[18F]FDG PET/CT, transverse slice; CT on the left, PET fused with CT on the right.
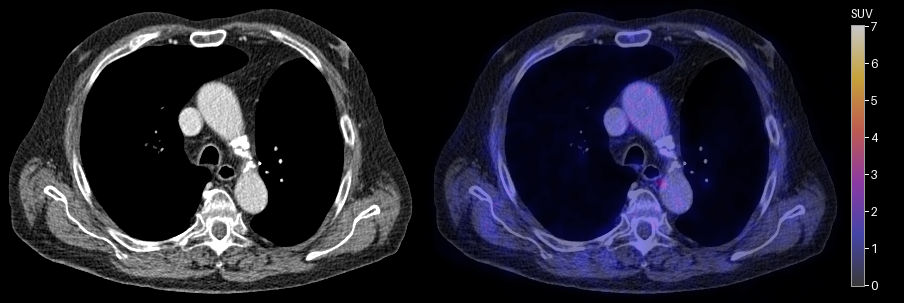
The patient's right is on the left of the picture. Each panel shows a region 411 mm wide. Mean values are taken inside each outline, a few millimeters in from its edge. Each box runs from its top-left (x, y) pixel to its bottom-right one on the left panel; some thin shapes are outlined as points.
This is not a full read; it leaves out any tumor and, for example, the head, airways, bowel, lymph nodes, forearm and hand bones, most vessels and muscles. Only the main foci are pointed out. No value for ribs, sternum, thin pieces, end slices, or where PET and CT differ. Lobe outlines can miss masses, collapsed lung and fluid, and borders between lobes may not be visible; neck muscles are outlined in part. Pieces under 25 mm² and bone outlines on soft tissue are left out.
The slice passes through the chest.
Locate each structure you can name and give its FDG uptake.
Outlined structures:
Left lower lobe: (251, 215) to (303, 244)
Right lower lobe: (103, 175) to (204, 239); SUVmean about 0.3
Left upper lobe: (257, 58) to (343, 238); SUVmean about 0.2
Right upper lobe: (80, 46) to (246, 205); SUVmean about 0.3
Aorta: (197, 83) to (242, 139) and (234, 169) to (267, 213); SUVmean about 1.5
Left deep back muscles: (223, 248) to (259, 270); SUVmean about 0.8
Right deep back muscles: (174, 248) to (212, 268); SUVmean about 1.0
Left scapula: outline (373, 205) (378, 207) (379, 212) (358, 220) (351, 235) (344, 242) (325, 253) (307, 258) (312, 252) (327, 250) (342, 241) (350, 233) (357, 216)
Right scapula: outline (47, 186) (54, 187) (65, 197) (69, 214) (86, 230) (108, 239) (125, 256) (119, 257) (115, 248) (106, 240) (85, 232) (68, 216) (65, 204) (44, 191)
Sternum: (190, 30) to (225, 46)
Vertebrae (parts of two levels): (202, 189) to (235, 213) and outline (214, 217) (232, 219) (233, 231) (250, 240) (252, 245) (231, 244) (219, 253) (207, 244) (183, 250) (183, 243) (201, 234) (207, 228) (208, 219); SUVmean about 1.0
Right ribs: (86, 51) to (122, 88) and outline (74, 158) (76, 158) (76, 162) (78, 163) (79, 165) (79, 167) (81, 168) (81, 170) (82, 171) (82, 174) (84, 175) (84, 177) (85, 178) (85, 182) (87, 183) (87, 185) (89, 186) (89, 190) (90, 191) (90, 194) (89, 195) (89, 197) (90, 198) (90, 204) (92, 205) (91, 205) (89, 202) (86, 201) (86, 198) (84, 196) (83, 196) (82, 191) (80, 190) (80, 188) (79, 187) (79, 183) (77, 182) (77, 178) (76, 177) (76, 172) (74, 171) and outline (198, 215) (201, 227) (196, 233) (173, 247) (173, 242) (163, 242) (166, 247) (162, 245) (158, 250) (133, 250) (117, 241) (110, 231) (142, 242) (164, 242) (188, 230)
Left ribs: (287, 40) to (321, 68) and (340, 115) to (353, 145) and (334, 172) to (350, 218) and (237, 217) to (245, 232)